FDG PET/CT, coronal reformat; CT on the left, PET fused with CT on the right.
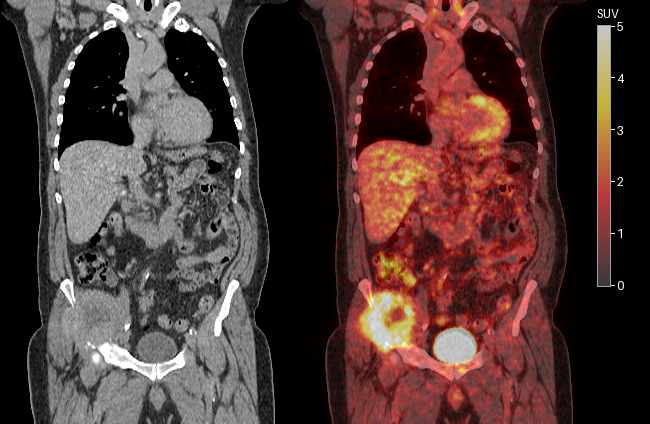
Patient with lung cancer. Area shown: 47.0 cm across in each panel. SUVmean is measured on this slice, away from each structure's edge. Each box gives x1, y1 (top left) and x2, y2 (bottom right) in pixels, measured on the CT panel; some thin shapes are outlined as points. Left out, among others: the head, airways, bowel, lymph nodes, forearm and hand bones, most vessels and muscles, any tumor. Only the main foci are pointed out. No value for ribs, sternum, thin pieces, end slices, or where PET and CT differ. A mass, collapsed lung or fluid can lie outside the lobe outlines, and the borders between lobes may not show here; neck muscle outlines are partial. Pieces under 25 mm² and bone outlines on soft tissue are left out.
The plane lies in the middle of the trunk.
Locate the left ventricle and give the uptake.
At x1=163 y1=101 x2=205 y2=138; SUVmean 2.3.
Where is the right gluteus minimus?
At x1=63 y1=296 x2=70 y2=314 and x1=68 y1=336 x2=71 y2=346.
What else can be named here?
Stomach: x1=165 y1=146 x2=205 y2=162; SUVmean 1.9
Inferior vena cava: x1=126 y1=129 x2=150 y2=166 and x1=129 y1=173 x2=142 y2=198; SUVmean 1.6
Left lower lobe: x1=207 y1=133 x2=238 y2=147
Right iliac artery: x1=124 y1=317 x2=130 y2=329
Right acetabulum and pubic bone: outline 87,341 96,345 102,345 103,343 111,345 114,343 117,347 125,349 129,355 139,362 154,364 153,380 139,370 109,363 98,350 98,347 92,348 90,344 87,344; SUVmean 1.7
Pancreas: x1=164 y1=167 x2=178 y2=177 and x1=143 y1=204 x2=147 y2=209; SUVmean 1.6
Aorta: x1=141 y1=45 x2=165 y2=74 and x1=151 y1=96 x2=165 y2=102; SUVmean 1.4
Left gluteus medius: x1=241 y1=319 x2=243 y2=324
Right external iliac vein: x1=119 y1=330 x2=130 y2=344; SUVmean 1.5
Right ribs: x1=104 y1=21 x2=114 y2=29 and x1=89 y1=32 x2=97 y2=38 and x1=75 y1=45 x2=81 y2=53 and x1=68 y1=62 x2=74 y2=70 and x1=63 y1=79 x2=69 y2=87 and x1=59 y1=96 x2=64 y2=104 and x1=57 y1=114 x2=62 y2=125 and x1=54 y1=135 x2=58 y2=145 and x1=54 y1=159 x2=58 y2=170 and x1=56 y1=193 x2=60 y2=202
Left pubic bone: x1=157 y1=351 x2=183 y2=378; SUVmean 2.2
Portal and splenic vein: x1=167 y1=178 x2=170 y2=185 and x1=110 y1=178 x2=114 y2=181
Right femur: x1=91 y1=353 x2=98 y2=363
Urinary bladder: x1=137 y1=332 x2=176 y2=361; peak above SUV 5, the top of the scale
Right common iliac artery: x1=143 y1=268 x2=148 y2=280
Left atrium: x1=157 y1=109 x2=166 y2=127
Left external iliac artery: x1=190 y1=326 x2=195 y2=335
Pulmonary artery: x1=145 y1=69 x2=172 y2=89; SUVmean 1.5
Right middle lobe: x1=63 y1=96 x2=128 y2=130; SUVmean 0.5
Left ribs: x1=174 y1=19 x2=187 y2=31 and x1=193 y1=28 x2=200 y2=35 and x1=207 y1=43 x2=213 y2=50 and x1=218 y1=58 x2=225 y2=67 and x1=223 y1=77 x2=228 y2=85 and x1=230 y1=98 x2=236 y2=106 and x1=235 y1=118 x2=240 y2=128 and x1=239 y1=143 x2=243 y2=153 and x1=235 y1=169 x2=239 y2=177
Liver: x1=60 y1=141 x2=145 y2=243; SUVmean 2.3
Right upper lobe: x1=63 y1=28 x2=126 y2=106; SUVmean 0.3
Right ilium: x1=60 y1=280 x2=75 y2=307; SUVmean 1.7
Myocardium: outline 181,94 201,99 212,116 211,132 202,142 173,143 165,140 162,136 163,131 171,137 191,139 201,135 206,128 206,116 194,102 171,100 174,96 180,96; SUVmean 2.2
Right lower lobe: x1=58 y1=114 x2=131 y2=157; SUVmean 0.3
Left external iliac or femoral vein: x1=185 y1=332 x2=194 y2=348; SUVmean 1.2
Left thyroid lobe: x1=148 y1=11 x2=154 y2=20
Right thyroid lobe: x1=138 y1=9 x2=147 y2=20
Right gluteus medius: x1=48 y1=300 x2=64 y2=354; SUVmean 1.3
Left iliopsoas: x1=196 y1=293 x2=224 y2=372; SUVmean 1.1
Left ilium: outline 232,280 237,281 237,286 234,292 231,293 227,312 220,321 219,335 215,335 216,319 223,309 228,285; SUVmean 1.5
Right atrium: x1=132 y1=114 x2=152 y2=136; SUVmean 1.4
Right iliopsoas: outline 79,289 98,291 99,293 105,293 106,295 113,296 114,298 123,289 126,291 128,298 128,309 114,342 110,342 112,326 116,322 116,311 113,309 112,304 106,301 104,299 104,296 101,294 96,295 92,292 77,292 76,294 76,291 78,291 and x1=81 y1=368 x2=97 y2=385; SUVmean 1.4
Left upper lobe: x1=164 y1=30 x2=236 y2=138; SUVmean 0.3
Left gluteus minimus: x1=227 y1=300 x2=238 y2=331; SUVmean 0.8
Left clavicle: x1=160 y1=2 x2=179 y2=27; SUVmean 1.4
Right clavicle: x1=107 y1=4 x2=127 y2=22; SUVmean 1.2
Focal uptake in the lower neck, left of the midline, next to the left clavicle, at x1=160 y1=9 x2=162 y2=14: peak SUV 3.6 in this picture. Focal uptake in the lower neck, left of the midline, at x1=157 y1=6 x2=161 y2=8: peak SUV 3.3 in this picture.
There is increased uptake at x1=65 y1=293 x2=110 y2=350, x1=107 y1=306 x2=114 y2=316, x1=101 y1=319 x2=111 y2=325 and x1=99 y1=296 x2=102 y2=301 (brightest of these: peak above SUV 5, the top of the scale).